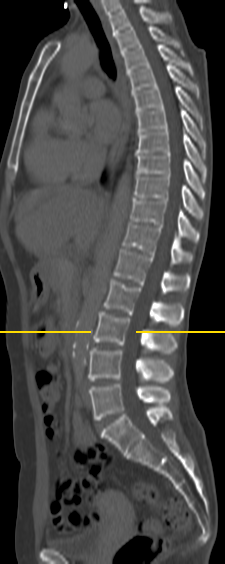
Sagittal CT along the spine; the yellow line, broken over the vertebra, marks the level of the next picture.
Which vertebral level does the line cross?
The line crosses the L3 vertebral body.
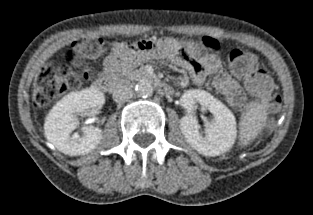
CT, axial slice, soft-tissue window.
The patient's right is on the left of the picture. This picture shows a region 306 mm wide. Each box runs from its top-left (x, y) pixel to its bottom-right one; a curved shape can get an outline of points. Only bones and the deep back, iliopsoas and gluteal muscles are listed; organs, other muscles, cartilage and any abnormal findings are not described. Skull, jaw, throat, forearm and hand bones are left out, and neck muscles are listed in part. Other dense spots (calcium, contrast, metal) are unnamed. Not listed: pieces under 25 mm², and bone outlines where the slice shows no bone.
On this slice:
- L3 vertebra: outline (139, 100) (160, 106) (165, 116) (161, 131) (163, 138) (170, 145) (181, 148) (167, 150) (163, 161) (159, 162) (156, 148) (150, 147) (145, 156) (145, 173) (142, 173) (140, 150) (132, 150) (129, 162) (117, 152) (101, 153) (121, 144) (124, 138) (122, 110)
- Left deep back muscles: (150, 154) to (206, 192)
- Right deep back muscles: (81, 159) to (140, 192)
- Left psoas: (167, 110) to (185, 142)
- Right psoas: (102, 114) to (117, 145)